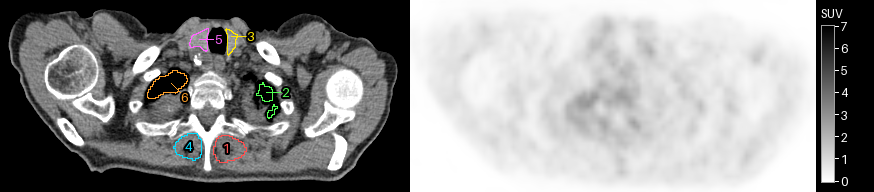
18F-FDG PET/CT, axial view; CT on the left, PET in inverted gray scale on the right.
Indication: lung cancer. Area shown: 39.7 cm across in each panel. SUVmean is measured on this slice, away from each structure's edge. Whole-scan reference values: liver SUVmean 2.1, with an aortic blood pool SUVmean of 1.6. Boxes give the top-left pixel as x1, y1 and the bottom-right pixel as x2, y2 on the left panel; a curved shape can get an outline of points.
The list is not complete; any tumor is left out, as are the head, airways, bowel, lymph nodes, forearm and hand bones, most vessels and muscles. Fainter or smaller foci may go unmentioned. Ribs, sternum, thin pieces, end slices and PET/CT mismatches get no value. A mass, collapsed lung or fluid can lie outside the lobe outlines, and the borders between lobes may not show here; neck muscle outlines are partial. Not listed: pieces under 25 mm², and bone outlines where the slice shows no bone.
Level of the thoracic inlet.
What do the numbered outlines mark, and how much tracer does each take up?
1: left deep back muscles, SUVmean about 0.9
2: left upper lobe
3: left thyroid lobe
4: right deep back muscles, SUVmean about 1.0
5: right thyroid lobe, SUVmean about 1.2, below the liver
6: right upper lobe
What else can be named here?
Left clavicle: x1=256 y1=41 x2=279 y2=67; SUVmean about 0.6
Right clavicle: x1=133 y1=46 x2=159 y2=74; SUVmean about 0.5
Left humerus: x1=326 y1=69 x2=363 y2=110; SUVmean about 0.4
Right humerus: x1=45 y1=45 x2=97 y2=100; SUVmean about 0.3
Left scapula: outline 326,101 339,110 354,111 353,117 336,129 347,144 342,162 336,169 328,167 335,149 333,136 326,132 312,137 305,130 321,116; SUVmean about 0.8
Right scapula: x1=71 y1=92 x2=113 y2=121 and x1=57 y1=118 x2=82 y2=145; SUVmean about 0.6
Vertebrae (parts of three levels): x1=193 y1=72 x2=226 y2=88 and x1=192 y1=89 x2=223 y2=108 and outline 190,115 198,119 205,132 209,132 218,116 223,115 225,122 243,132 243,137 219,132 209,146 209,169 205,169 204,139 197,131 170,137; SUVmean about 2.1
Right ribs: x1=145 y1=70 x2=160 y2=80 and x1=129 y1=101 x2=141 y2=112 and x1=137 y1=121 x2=179 y2=134
Left ribs: x1=265 y1=73 x2=280 y2=85 and x1=225 y1=91 x2=231 y2=98 and x1=281 y1=101 x2=292 y2=114 and x1=232 y1=120 x2=287 y2=134